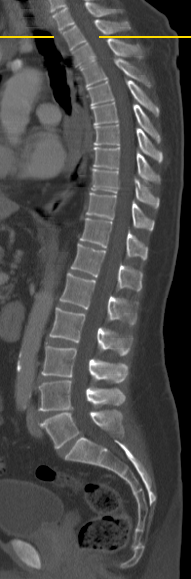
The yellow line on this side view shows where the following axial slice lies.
The line runs through the body of T2.
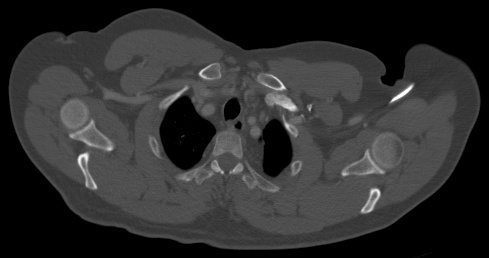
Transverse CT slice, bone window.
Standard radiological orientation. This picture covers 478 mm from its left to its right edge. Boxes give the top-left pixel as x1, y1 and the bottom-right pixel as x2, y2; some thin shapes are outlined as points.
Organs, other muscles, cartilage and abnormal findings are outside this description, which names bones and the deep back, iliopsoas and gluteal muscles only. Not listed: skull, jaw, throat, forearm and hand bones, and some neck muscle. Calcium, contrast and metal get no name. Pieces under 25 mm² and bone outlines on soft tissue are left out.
T2 vertebra at x1=213 y1=131 x2=241 y2=157. Part of T3: x1=196 y1=169 x2=210 y2=182 and x1=244 y1=175 x2=255 y2=187 and x1=211 y1=160 x2=223 y2=173 and x1=233 y1=163 x2=243 y2=171. Left 1st rib: x1=284 y1=123 x2=296 y2=136. The left 2nd rib is at x1=291 y1=162 x2=301 y2=174. Left 3rd rib: x1=244 y1=160 x2=276 y2=191. Right 1st rib at x1=159 y1=88 x2=187 y2=108. Right 2nd rib: x1=150 y1=137 x2=161 y2=157. Right 3rd rib: x1=180 y1=156 x2=211 y2=181. Left clavicle at x1=257 y1=73 x2=285 y2=92. Right clavicle: x1=198 y1=63 x2=220 y2=79. Left humerus at x1=368 y1=132 x2=402 y2=170. Right humerus: x1=60 y1=99 x2=92 y2=132. The left scapula is at x1=341 y1=149 x2=385 y2=179 and x1=360 y1=185 x2=380 y2=213. Right scapula: outline 92,119 95,127 114,143 112,149 91,155 89,171 97,189 86,186 77,163 85,145 68,133. Left deep back muscles at x1=228 y1=180 x2=258 y2=205. The right deep back muscles are at x1=190 y1=177 x2=219 y2=204.